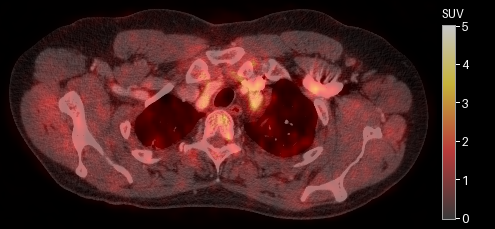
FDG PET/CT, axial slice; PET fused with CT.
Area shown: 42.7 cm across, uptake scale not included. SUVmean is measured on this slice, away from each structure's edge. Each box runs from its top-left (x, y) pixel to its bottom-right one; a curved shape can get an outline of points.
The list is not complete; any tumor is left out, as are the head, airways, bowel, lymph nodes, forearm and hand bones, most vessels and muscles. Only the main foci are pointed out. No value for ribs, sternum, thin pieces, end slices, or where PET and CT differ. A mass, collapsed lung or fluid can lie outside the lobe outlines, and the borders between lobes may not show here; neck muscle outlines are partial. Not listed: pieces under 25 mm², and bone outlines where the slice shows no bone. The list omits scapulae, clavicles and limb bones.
Thoracic level.
Outlined structures:
- Left upper lobe: (245, 80) to (316, 157); SUVmean 0.9
- Right upper lobe: (136, 95) to (202, 148); SUVmean 0.9
- Left deep back muscles: (223, 155) to (259, 183); SUVmean 0.8
- Right deep back muscles: (174, 152) to (212, 180); SUVmean 0.8
- Sternum: (205, 47) to (246, 65)
- Vertebra: (203, 110) to (233, 137) and outline (200, 141) (205, 141) (216, 149) (233, 144) (239, 149) (228, 154) (219, 163) (217, 171) (216, 164) (204, 149) (191, 146) (185, 151) (186, 144); SUVmean 2.0
- Right ribs: (145, 84) to (173, 105) and (120, 121) to (128, 137) and (132, 150) to (158, 162)
- Left ribs: (266, 60) to (288, 79) and (314, 100) to (329, 123) and (294, 147) to (321, 166)